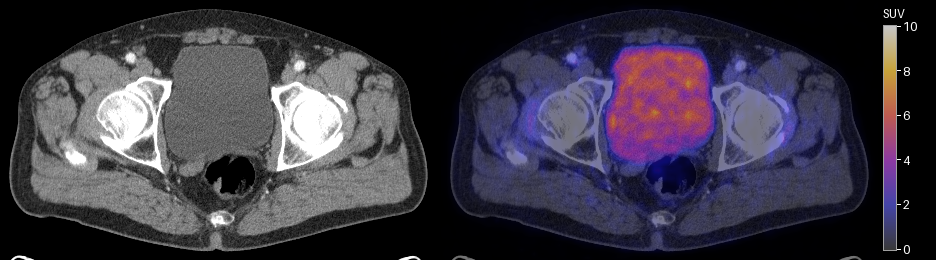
[18F]FDG PET/CT, axial view; left: CT; right: fused PET/CT.
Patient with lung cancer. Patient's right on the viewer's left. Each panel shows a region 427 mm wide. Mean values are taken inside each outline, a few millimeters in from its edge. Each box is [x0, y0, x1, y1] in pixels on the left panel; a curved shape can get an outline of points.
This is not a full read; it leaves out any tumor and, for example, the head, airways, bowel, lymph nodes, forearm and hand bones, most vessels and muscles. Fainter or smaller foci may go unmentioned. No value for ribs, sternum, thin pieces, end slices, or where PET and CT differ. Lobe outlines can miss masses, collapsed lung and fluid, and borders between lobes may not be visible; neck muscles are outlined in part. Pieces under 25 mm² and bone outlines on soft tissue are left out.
The slice passes through the pelvis.
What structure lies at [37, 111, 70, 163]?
Right gluteus medius, mean SUV 1.0.
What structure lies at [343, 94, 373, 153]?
Left gluteus minimus, mean SUV 0.9.
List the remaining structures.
Left femur: [293, 97, 344, 145]; mean SUV 0.5
Bladder: [165, 46, 272, 157]; SUV up to 7.5 here
Left iliopsoas muscle: [305, 61, 355, 89]; mean SUV 0.8
Right gluteus maximus: [37, 164, 193, 234]; mean SUV 0.6
Left external iliac or femoral vein: [282, 67, 296, 83]
Right external iliac or femoral vein: [136, 58, 152, 73]
Right external iliac or femoral artery: [125, 53, 135, 63]
Right gluteus minimus: [66, 136, 75, 147]
Left gluteus medius: outline 380,110 389,110 392,114 389,137 382,144 384,158 376,166 362,166 360,159 379,143
Right iliopsoas muscle: [76, 56, 128, 83]; mean SUV 0.6
Coccyx or lowest sacrum: [211, 211, 225, 224]
Right pelvic bone around the acetabulum: [108, 76, 172, 170]; mean SUV 0.8
Right femur: [95, 89, 148, 140] and [65, 141, 87, 165]; mean SUV 0.5
Left external iliac or femoral artery: [294, 61, 304, 70]
Left gluteus maximus: [242, 162, 406, 234]; mean SUV 0.5
Left pelvic bone around the acetabulum: [271, 82, 341, 170]; mean SUV 0.8